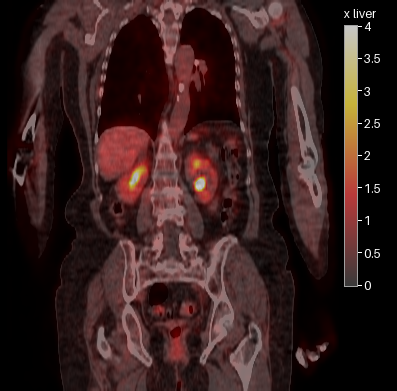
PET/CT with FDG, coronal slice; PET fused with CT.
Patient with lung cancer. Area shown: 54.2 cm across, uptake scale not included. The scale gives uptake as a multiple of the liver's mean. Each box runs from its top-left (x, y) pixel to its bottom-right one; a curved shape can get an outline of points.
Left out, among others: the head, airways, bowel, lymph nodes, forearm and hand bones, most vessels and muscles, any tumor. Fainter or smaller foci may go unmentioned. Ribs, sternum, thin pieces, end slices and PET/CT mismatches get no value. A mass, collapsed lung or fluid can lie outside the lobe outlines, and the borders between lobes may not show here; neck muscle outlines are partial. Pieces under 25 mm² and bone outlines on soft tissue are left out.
The plane lies in the back part of the trunk.
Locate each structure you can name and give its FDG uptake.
On this slice:
Right adrenal: (144, 147) to (146, 152)
Left kidney: (185, 153) to (217, 202); about 1.3 x liver
Right kidney: (114, 166) to (147, 202); about 1.6 x liver
Liver: (97, 125) to (148, 180); here 1.1 times the whole liver's mean
Lower lobe of the left lung: (185, 66) to (239, 130); about 0.3 x liver
Lower lobe of the right lung: (98, 47) to (167, 140); about 0.3 x liver
Upper lobe of the left lung: (181, 9) to (233, 74); about 0.2 x liver
Upper lobe of the right lung: (114, 16) to (160, 46); about 0.3 x liver
Pancreas: (208, 150) to (217, 159)
Stomach with its contents: (187, 135) to (197, 140)
Aorta: (170, 44) to (193, 137); about 0.7 x liver
Pulmonary artery: (201, 63) to (205, 71)
Right paraspinal muscles: (146, 0) to (160, 8)
Right gluteus maximus: (86, 275) to (99, 334); about 0.3 x liver
Left gluteus medius: (227, 247) to (266, 324); about 0.3 x liver
Right gluteus medius: (103, 244) to (122, 299); about 0.3 x liver
Left gluteus minimus: outline (227, 291) (230, 291) (233, 299) (236, 303) (238, 303) (239, 309) (243, 313) (244, 321) (240, 321) (240, 319) (237, 318)
Left psoas muscle: (180, 181) to (202, 237); about 0.3 x liver
Right psoas muscle: (137, 188) to (150, 234); about 0.4 x liver
Left iliac bone, acetabulum and ischium: (200, 235) to (237, 365); about 0.4 x liver
Right iliac bone, acetabulum and ischium: outline (119, 241) (130, 241) (134, 247) (134, 287) (137, 293) (133, 299) (129, 300) (129, 306) (139, 322) (141, 343) (145, 352) (151, 357) (150, 365) (144, 365) (137, 356) (133, 356) (133, 353) (130, 352) (127, 346) (127, 335) (122, 327) (122, 313) (126, 303) (123, 296) (124, 253); about 0.5 x liver
Sacrum: (136, 256) to (205, 290); about 0.5 x liver
Left femur: (231, 325) to (261, 390) and (225, 319) to (233, 331); about 0.3 x liver
Right femur: (97, 328) to (110, 359)
Left humerus: (291, 88) to (317, 174) and (268, 0) to (282, 18); about 0.2 x liver
Right humerus: (23, 116) to (34, 140)
Left scapula: (239, 9) to (268, 27); about 0.3 x liver
Right scapula: outline (93, 0) (97, 0) (100, 6) (123, 6) (124, 3) (129, 3) (129, 5) (128, 8) (108, 8) (103, 18) (100, 18) (97, 22) (93, 46) (87, 46) (86, 34) (94, 33) (96, 22) (101, 12) (101, 9) (98, 8)
Vertebrae (parts of 14 levels): (168, 0) to (172, 2) and (185, 0) to (191, 2) and (160, 3) to (181, 12) and (147, 6) to (163, 18) and (174, 9) to (182, 18) and (159, 19) to (178, 37) and (163, 38) to (176, 49) and (165, 50) to (174, 62) and (161, 125) to (167, 140) and (157, 144) to (174, 155) and (154, 156) to (176, 174) and (150, 178) to (181, 193) and (151, 194) to (181, 215) and (157, 213) to (182, 224) and (146, 231) to (162, 246) and (179, 235) to (190, 243) and (141, 244) to (162, 259) and (180, 244) to (197, 259) and (164, 260) to (176, 262); about 0.6 x liver
Right ribs: (119, 19) to (126, 27) and (153, 22) to (158, 27) and (110, 34) to (115, 40) and (105, 47) to (110, 55) and (103, 59) to (107, 68) and (101, 72) to (104, 80) and (100, 88) to (102, 96) and (97, 106) to (100, 115) and (94, 131) to (97, 143) and (95, 163) to (97, 171)
Left ribs: (186, 6) to (192, 12) and (211, 9) to (220, 18) and (225, 22) to (230, 30) and (231, 34) to (236, 46) and (234, 50) to (238, 58) and (235, 63) to (238, 74) and (235, 78) to (238, 90) and (236, 97) to (240, 105) and (240, 122) to (244, 130) and (247, 147) to (250, 155) and (247, 178) to (249, 184)
Increased uptake in or close to the left kidney lies at (193, 160) to (200, 168) and (194, 178) to (205, 190); highest among them: peak above the display maximum of 4 x liver. On PET there is increased uptake at (128, 166) to (145, 190), in or next to the right kidney (peak above the display maximum of 4 x liver).